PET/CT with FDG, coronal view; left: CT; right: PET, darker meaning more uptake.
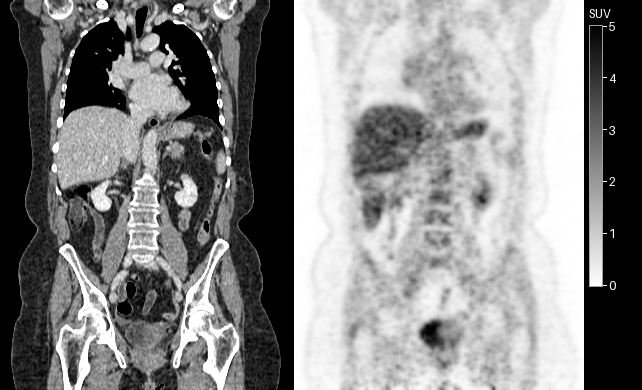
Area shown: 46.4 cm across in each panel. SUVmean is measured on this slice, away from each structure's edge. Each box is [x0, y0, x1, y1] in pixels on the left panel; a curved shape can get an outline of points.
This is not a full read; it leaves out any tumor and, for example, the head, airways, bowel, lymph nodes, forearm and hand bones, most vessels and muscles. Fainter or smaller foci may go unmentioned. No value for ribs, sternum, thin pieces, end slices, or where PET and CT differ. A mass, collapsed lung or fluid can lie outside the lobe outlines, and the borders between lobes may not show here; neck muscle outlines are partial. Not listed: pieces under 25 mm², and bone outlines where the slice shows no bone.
The plane lies in the middle of the trunk.
The left adrenal gland is at [162, 150, 169, 156]. The right adrenal gland is at [119, 159, 127, 168]. The urinary bladder is at [125, 321, 148, 346], peak above SUV 5, the top of the scale. Left kidney [175, 174, 197, 207]: SUVmean 2.9. Right kidney: [90, 180, 111, 211]. Liver, [57, 107, 128, 188], SUVmean 3.2. The left lower lobe is at [176, 90, 221, 126], SUVmean 0.6. The right lower lobe is at [63, 94, 125, 119], SUVmean 0.7. The right middle lobe is at [67, 77, 120, 95], SUVmean 0.6. Left upper lobe, [153, 21, 216, 95], SUVmean 0.6. Right upper lobe, [67, 19, 129, 81], SUVmean 0.4. Pancreas [170, 142, 183, 156]: SUVmean 1.8. Spleen at [216, 150, 225, 173]. Stomach [161, 122, 193, 140]: SUVmean 3.3. Myocardium [169, 92, 188, 113]: SUVmean 1.7. Left atrium, [129, 75, 174, 110], SUVmean 1.9. Right atrium at [131, 105, 145, 113]. Left ventricle at [170, 99, 174, 108]. Aorta [142, 129, 157, 170] and [140, 34, 160, 50]: SUVmean 2.0. The left iliac artery is at outline 156,257 161,257 171,266 172,271 180,281 180,288 176,286 173,277 160,263 158,263. Right iliac artery [112, 270, 125, 288]: SUVmean 2.2. Left iliac vein: [143, 259, 158, 271]. The left external iliac vein is at [175, 289, 181, 301]. Right common iliac vein: [123, 253, 131, 267]. Right iliac vein: [109, 291, 116, 301]. Inferior vena cava [121, 107, 150, 160]: SUVmean 2.2. Portal and splenic vein: [166, 144, 171, 149]. Pulmonary artery [121, 52, 163, 78]: SUVmean 1.9. Left gluteus medius, [217, 251, 240, 320], SUVmean 1.3. Right gluteus medius, [49, 259, 70, 331], SUVmean 1.3. Left gluteus minimus, [208, 272, 222, 320], SUVmean 1.2. The right gluteus minimus is at [65, 266, 81, 323], SUVmean 1.1. Left psoas, [161, 199, 186, 278], SUVmean 1.2. The left iliopsoas is at outline 208,251 207,267 191,286 185,288 185,281, SUVmean 1.2. Right iliopsoas, outline 125,201 125,241 122,254 115,273 106,283 104,290 100,290 82,271 81,261 96,276 100,279 103,278 103,253 109,234 114,228 119,208, SUVmean 1.4. Left ilium, acetabulum and ischium, outline 217,238 224,240 227,246 219,255 219,258 216,259 207,283 207,301 213,312 212,314 199,314 190,322 190,327 195,332 196,338 186,343 182,349 178,366 175,368 173,366 173,356 179,348 181,340 180,334 186,305 186,294 189,287 198,280 205,268 208,267 209,255, SUVmean 1.2. The right ilium, acetabulum and ischium are at outline 63,244 69,244 73,247 73,252 80,264 81,271 95,288 102,292 105,298 106,310 108,311 108,318 113,326 115,348 120,352 125,366 120,366 114,351 98,340 104,331 101,322 94,316 85,318 79,314 79,309 84,303 81,283 73,266 59,250, SUVmean 1.3. Left clavicle at [173, 4, 182, 12]. The right clavicle is at [96, 0, 106, 8]. Left femur, [188, 311, 238, 389], SUVmean 0.8. Right femur, [56, 313, 105, 389], SUVmean 0.8. Left humerus, [214, 0, 235, 18], SUVmean 0.8. Right humerus, [45, 0, 72, 20], SUVmean 0.7. Vertebrae (parts of five levels) [136, 169, 155, 185] and [130, 187, 158, 205] and [128, 208, 157, 226] and [128, 231, 157, 248] and [132, 255, 153, 261]: SUVmean 2.4. Right ribs: [96, 19, 108, 23] and [81, 30, 86, 36] and [70, 51, 73, 55] and [65, 69, 69, 74] and [62, 84, 66, 91] and [60, 99, 64, 108] and [57, 118, 61, 126] and [53, 142, 58, 151] and [53, 163, 55, 170] and [56, 186, 59, 194]. Left ribs: [173, 21, 183, 23] and [196, 32, 200, 38] and [208, 51, 211, 57] and [212, 66, 215, 72] and [216, 82, 219, 89] and [217, 99, 221, 108] and [219, 116, 223, 125] and [223, 137, 227, 145] and [227, 156, 230, 164] and [226, 178, 229, 186].
On PET there is increased uptake at [131, 324, 141, 335], in or next to the urinary bladder (peak above SUV 5, the top of the scale).